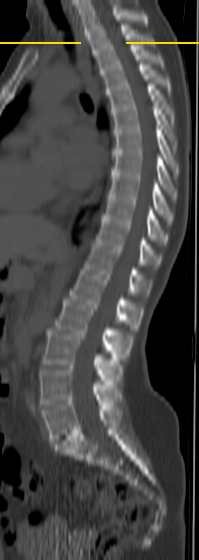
The yellow line on this side view shows where the following axial slice lies.
Level: T2.
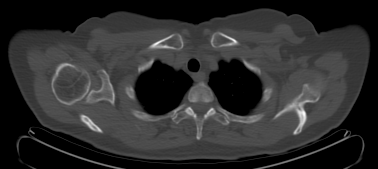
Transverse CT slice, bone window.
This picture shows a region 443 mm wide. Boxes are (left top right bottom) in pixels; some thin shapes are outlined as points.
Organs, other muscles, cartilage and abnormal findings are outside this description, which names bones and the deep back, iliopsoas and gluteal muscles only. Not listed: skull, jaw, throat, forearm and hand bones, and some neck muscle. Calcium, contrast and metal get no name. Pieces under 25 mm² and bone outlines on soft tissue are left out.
The T2 vertebra is at (188 83 212 101) and (194 117 206 139). Part of T3 at (173 107 195 123) and (205 108 228 124). The left 1st rib is at (242 58 259 74). The left 2nd rib is at (262 88 271 101). The left 3rd rib is at outline 217,105 236,116 260,114 262,116 248,123 230,120 215,108. Right 1st rib: (138 59 152 72). Right 2nd rib at (126 87 134 99). The right 3rd rib is at outline 184,103 183,107 172,116 157,120 145,120 133,113 133,111 138,111 153,117 166,116. Left clavicle at (211 33 238 46). Right clavicle: (148 35 182 50). Left humerus: (310 81 322 93). Right humerus at (52 62 90 104). The left scapula is at outline 308,83 320,92 320,96 316,101 304,105 307,120 302,129 294,133 298,123 297,115 291,111 276,115. The right scapula is at (84 72 114 102) and (79 114 101 131). Left deep back muscles at (204 120 228 138). The right deep back muscles are at (171 119 195 138).